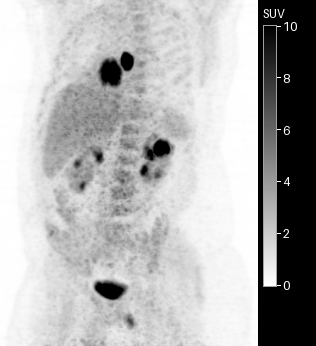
FDG PET maximum intensity projection (MIP), seen from 35° left of the front (left anterior oblique), shoulders to thighs, in inverted gray scale.
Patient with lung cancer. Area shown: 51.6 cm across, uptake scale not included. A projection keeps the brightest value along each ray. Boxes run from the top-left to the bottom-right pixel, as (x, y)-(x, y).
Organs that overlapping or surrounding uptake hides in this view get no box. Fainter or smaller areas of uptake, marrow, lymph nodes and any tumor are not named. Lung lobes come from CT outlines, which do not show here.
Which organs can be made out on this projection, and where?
| Structure | Location | Uptake |
|---|---|---|
| spleen | (141, 102)-(192, 148) | projected value about SUV 2.6 |
| left kidney | (134, 131)-(176, 196) | peak above SUV 10, the top of the scale |
| right kidney | (63, 140)-(107, 199) | peak above SUV 10, the top of the scale |
| urinary bladder | (91, 279)-(130, 301) | peak above SUV 10, the top of the scale |
Increased uptake in the chest covers (95, 50)-(135, 91) (peak above SUV 10, the top of the scale).
Further areas of uptake project over the abdomen or pelvis at (123, 314)-(134, 328); peak SUV 7.4 in this picture.